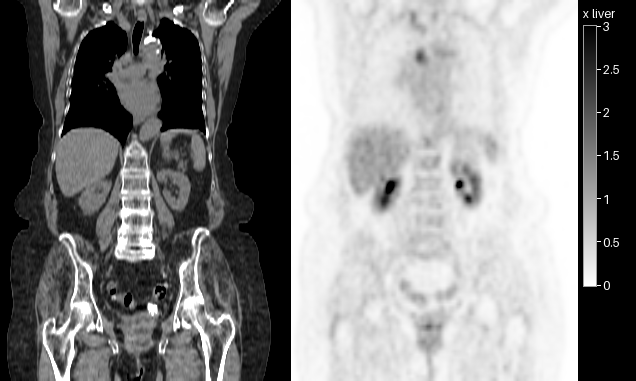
FDG PET/CT, coronal view; CT on the left, PET in inverted gray scale on the right.
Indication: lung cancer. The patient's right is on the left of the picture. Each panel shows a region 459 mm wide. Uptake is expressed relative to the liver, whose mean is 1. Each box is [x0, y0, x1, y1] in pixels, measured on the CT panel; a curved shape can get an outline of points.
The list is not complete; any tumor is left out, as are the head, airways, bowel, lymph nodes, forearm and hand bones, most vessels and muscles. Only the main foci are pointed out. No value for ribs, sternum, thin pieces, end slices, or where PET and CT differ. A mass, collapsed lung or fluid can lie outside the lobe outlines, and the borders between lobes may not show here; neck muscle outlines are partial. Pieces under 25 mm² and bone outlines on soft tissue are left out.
The plane lies in the middle of the trunk.
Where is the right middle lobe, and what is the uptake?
At [70, 75, 115, 108]; mean uptake 0.4 times the liver's.
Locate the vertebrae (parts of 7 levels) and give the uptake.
At [138, 0, 142, 2] and [127, 141, 143, 152] and [122, 153, 148, 174] and [121, 175, 148, 193] and [121, 197, 150, 211] and [121, 212, 152, 230] and [118, 228, 151, 246]; mean uptake 0.7 times the liver's.
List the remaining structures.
Right femur: [42, 306, 92, 380]; mean uptake 0.3 times the liver's
Liver: [56, 128, 118, 196]; here 1.1 times the whole liver's mean
Left gluteus medius: [203, 237, 233, 308]; mean uptake 0.3 times the liver's
Left femur: [182, 300, 234, 380]; mean uptake 0.3 times the liver's
Right clavicle: [103, 6, 110, 11]
Right ribs: [96, 22, 104, 27] and [75, 47, 78, 52] and [71, 56, 74, 61] and [69, 69, 71, 74] and [67, 78, 70, 83] and [66, 91, 70, 96] and [64, 103, 69, 115] and [59, 125, 62, 136] and [51, 153, 54, 161]
Sacrum: [115, 244, 153, 258]; mean uptake 0.7 times the liver's
Right inferior pubic (ischiopubic) ramus: [108, 340, 118, 352]
Left gluteus minimus: outline 199,262 204,272 205,289 208,290 211,299 214,300 215,308 210,308 209,303 206,302 201,293 201,287 198,283
Left inferior pubic (ischiopubic) ramus: [159, 340, 167, 352]
Pancreas: [180, 162, 185, 171]
Right gluteus medius: [39, 244, 64, 321]; mean uptake 0.4 times the liver's
Left psoas: [152, 178, 172, 233]; mean uptake 0.3 times the liver's
Right upper lobe: [75, 22, 126, 77]; mean uptake 0.3 times the liver's
Left upper lobe: [153, 19, 201, 99]; mean uptake 0.3 times the liver's
Right ilium and acetabulum: outline 60,234 70,234 74,240 74,249 78,258 91,269 91,296 100,315 101,330 96,330 95,327 92,330 93,319 91,314 86,314 82,308 71,308 70,303 75,289 75,269 67,247 59,239; mean uptake 0.5 times the liver's
Left ribs: [174, 16, 181, 27] and [201, 56, 205, 61] and [202, 78, 205, 86] and [202, 91, 205, 99] and [202, 106, 205, 115] and [206, 128, 208, 136] and [209, 153, 211, 161]
Right gluteus minimus: [60, 269, 74, 314]
Left clavicle: [174, 6, 182, 15]
Right humerus: [54, 0, 81, 18]; mean uptake 0.3 times the liver's
Pulmonary artery: [120, 59, 158, 77]; mean uptake 0.8 times the liver's
Left lower lobe: [159, 94, 205, 133]; mean uptake 0.3 times the liver's
Right psoas: [96, 178, 118, 246]; mean uptake 0.4 times the liver's
Left atrium: [120, 81, 156, 115]; mean uptake 0.8 times the liver's
Right lower lobe: [62, 94, 132, 143]; mean uptake 0.4 times the liver's
Aorta: [139, 119, 162, 140] and [143, 41, 159, 52]; mean uptake 0.8 times the liver's
Right iliopsoas: [78, 237, 91, 255]
Spleen: outline 175,128 183,128 184,131 195,131 201,137 205,147 205,165 202,171 196,171 193,168 193,150 190,146 191,133 176,133 168,144 168,158 163,155 160,134 163,131 174,131; mean uptake 0.8 times the liver's
Right kidney: [78, 181, 111, 214]; mean uptake 1.8 times the liver's
Left ilium and acetabulum: outline 198,228 206,228 208,231 208,236 204,236 201,240 197,262 197,286 203,302 202,305 189,305 182,312 184,321 189,327 176,327 174,330 174,315 181,293 179,269 182,262 192,258 194,252 192,240; mean uptake 0.4 times the liver's
Left humerus: [203, 0, 233, 24]; mean uptake 0.2 times the liver's
Left kidney: [157, 169, 189, 211]; mean uptake 1.4 times the liver's
Increased uptake in or close to the left kidney lies at [165, 181, 171, 186] and [174, 197, 180, 202]; brightest of these: peak above 3 times the liver's mean, the top of the scale. Increased uptake in or close to the right kidney lies at [89, 181, 105, 205]; peak above 3 times the liver's mean, the top of the scale.
A focus of increased uptake lies in the chest, right of the midline, at [124, 50, 134, 61]; peak uptake 2.1 times the liver's mean.